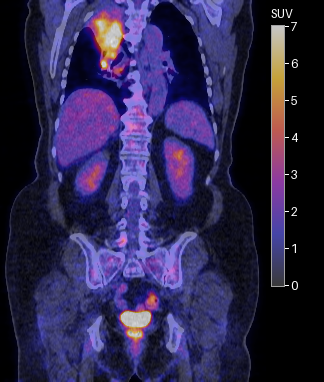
FDG PET/CT, coronal reformat; fused image.
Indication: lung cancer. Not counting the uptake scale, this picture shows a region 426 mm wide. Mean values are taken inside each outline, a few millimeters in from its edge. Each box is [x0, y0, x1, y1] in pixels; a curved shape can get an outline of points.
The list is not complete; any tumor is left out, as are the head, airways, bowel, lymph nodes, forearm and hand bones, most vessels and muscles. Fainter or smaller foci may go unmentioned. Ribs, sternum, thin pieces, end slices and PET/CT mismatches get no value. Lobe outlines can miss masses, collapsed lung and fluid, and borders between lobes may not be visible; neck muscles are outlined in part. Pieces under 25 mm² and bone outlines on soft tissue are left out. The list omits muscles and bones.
The plane lies in the back part of the trunk.
Anatomy and uptake:
- Left kidney: [163, 135, 193, 197]; mean SUV 2.7, above the liver
- Right kidney: [75, 150, 108, 194]; mean SUV 2.5, similar to the liver
- Liver: [56, 88, 118, 166]; mean SUV 2.3
- Lower lobe of the left lung: [167, 64, 209, 111]; mean SUV 0.6, well below the liver
- Lower lobe of the right lung: outline 76,43 85,43 99,51 97,58 99,72 94,65 93,68 88,68 88,71 94,71 97,77 101,77 105,81 114,82 119,95 120,90 124,92 127,90 129,94 121,94 119,97 120,102 124,105 123,113 120,113 113,97 99,87 93,87 92,85 76,87 65,96 67,75 and [123, 69, 126, 76]; mean SUV 0.5, well below the liver
- Upper lobe of the left lung: [151, 4, 201, 68]; mean SUV 0.4, well below the liver
- Upper lobe of the right lung: [77, 28, 97, 48]
- Spleen: [164, 101, 214, 147]; mean SUV 1.9, below the liver
- Aorta: [143, 24, 166, 115]; mean SUV 1.7, below the liver
- Pulmonary artery: [168, 58, 173, 66]
On PET there is increased uptake at [174, 152, 181, 158], in or next to the left kidney (SUV up to 4.8 here). On PET there is increased uptake at [89, 180, 92, 186] and [92, 172, 94, 175], in or next to the right kidney (highest among them: SUV up to 4.3 here).
An area of increased uptake lies in the chest, right of the midline, next to the lower lobe of the right lung and the upper lobe of the right lung, covering [89, 11, 124, 68]; peak above the display maximum of SUV 7. A focus of increased uptake lies in the chest, right of the midline, at [112, 67, 123, 76]; SUV up to 4.7 here.
Further areas of uptake in the abdomen or pelvis: [119, 311, 150, 342] and [148, 294, 155, 302]; brightest of these: peak above the display maximum of SUV 7.